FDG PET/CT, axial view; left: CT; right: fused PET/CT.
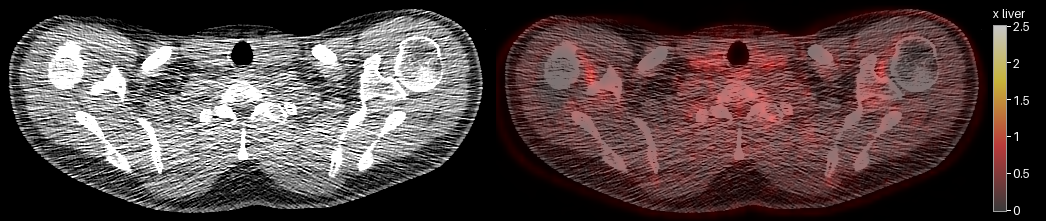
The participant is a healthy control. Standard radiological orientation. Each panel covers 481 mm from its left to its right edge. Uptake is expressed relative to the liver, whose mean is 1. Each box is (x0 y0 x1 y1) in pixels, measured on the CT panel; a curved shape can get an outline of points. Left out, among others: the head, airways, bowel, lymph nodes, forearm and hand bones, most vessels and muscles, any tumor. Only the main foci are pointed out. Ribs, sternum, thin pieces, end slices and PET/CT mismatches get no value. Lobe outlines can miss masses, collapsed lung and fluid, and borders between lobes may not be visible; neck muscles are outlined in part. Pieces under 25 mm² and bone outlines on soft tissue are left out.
Level of the lower cervical spine.
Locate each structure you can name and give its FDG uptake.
On this slice:
- Left thyroid lobe: (260 55 267 64)
- Right thyroid lobe: (217 58 225 65)
- Left deep back muscles (part): (252 120 286 161); mean uptake 0.3 times the liver's
- Right deep back muscles (part): (202 120 237 159); mean uptake 0.3 times the liver's
- Left clavicle: (312 44 336 66); mean uptake 0.2 times the liver's
- Right clavicle: (141 46 172 74); mean uptake 0.2 times the liver's
- Left humerus: (394 36 442 92); mean uptake 0.1 times the liver's
- Right humerus: (47 41 86 91); mean uptake 0.1 times the liver's
- Left scapula: (347 54 407 170) and (331 148 345 171); mean uptake 0.4 times the liver's
- Right scapula: (83 60 126 100) and outline 77,110 96,118 106,138 131,162 130,170 118,167 107,158 97,137 76,119 and (141 121 161 170); mean uptake 0.4 times the liver's
- Vertebrae (parts of two levels): (219 82 261 102) and (256 102 286 122) and (216 106 235 121) and (250 108 261 119) and (199 109 211 124) and (238 132 246 159); mean uptake 0.6 times the liver's
- Left rib: (282 102 296 113)